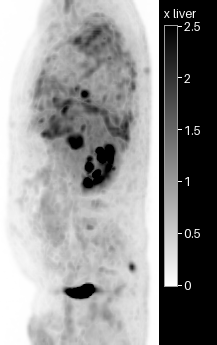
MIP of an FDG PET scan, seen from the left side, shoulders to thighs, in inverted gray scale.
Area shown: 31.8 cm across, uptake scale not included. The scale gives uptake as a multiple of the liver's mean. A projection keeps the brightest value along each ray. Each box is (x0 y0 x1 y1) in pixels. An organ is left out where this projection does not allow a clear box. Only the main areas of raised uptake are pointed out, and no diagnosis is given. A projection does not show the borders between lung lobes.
From top to bottom:
Urinary bladder: (63 282 102 303); peak above 2.5 times the liver's mean, the top of the scale
Kidney region: (75 137 121 198); peak above 2.5 times the liver's mean, the top of the scale
A focus of increased uptake lies at the level of the lower chest or upper abdomen, at (80 89 89 98); peak above 2.5 times the liver's mean, the top of the scale. There is a focus of increased uptake at the level of the lower chest or upper abdomen (peak uptake 2.4 times the liver's mean), at (61 105 68 115). Increased uptake at the level of the chest covers (71 24 122 60) (peak uptake 2.1 times the liver's mean). There is a focus of increased uptake at the level of the chest (peak uptake 2.1 times the liver's mean), at (75 100 101 113). There is a focus of increased uptake at the level of the chest (peak uptake 1.9 times the liver's mean), at (101 107 113 125). There is a focus of increased uptake at the level of the chest (peak uptake 1.7 times the liver's mean), at (130 82 135 90).
There is also increased uptake at (67 134 84 150) on this projection (peak above 2.5 times the liver's mean, the top of the scale).